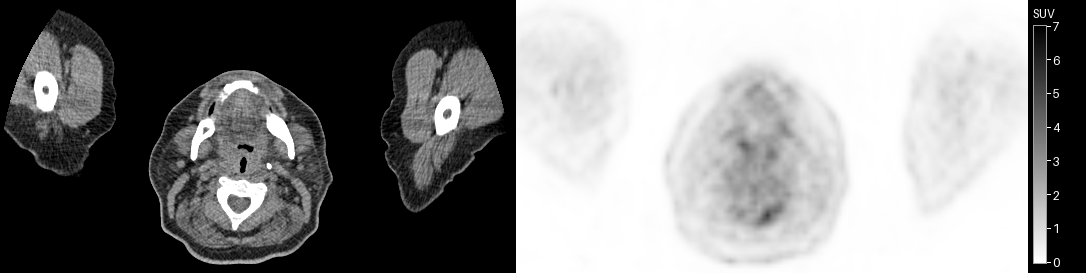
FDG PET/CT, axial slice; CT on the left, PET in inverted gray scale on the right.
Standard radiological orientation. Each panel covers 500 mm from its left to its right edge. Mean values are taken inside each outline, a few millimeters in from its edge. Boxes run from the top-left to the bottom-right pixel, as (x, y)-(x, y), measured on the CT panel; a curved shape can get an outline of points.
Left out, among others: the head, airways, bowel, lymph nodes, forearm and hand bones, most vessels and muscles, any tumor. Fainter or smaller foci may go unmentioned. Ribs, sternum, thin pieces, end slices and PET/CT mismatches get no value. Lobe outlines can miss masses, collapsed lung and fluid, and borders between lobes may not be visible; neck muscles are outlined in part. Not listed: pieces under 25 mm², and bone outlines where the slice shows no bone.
Level of the upper cervical spine.
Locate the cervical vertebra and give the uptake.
At (217, 176)-(267, 229); SUVmean about 2.8.
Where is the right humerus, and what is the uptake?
At (35, 70)-(57, 111); SUVmean about 1.0.
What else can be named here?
Left humerus: (435, 95)-(459, 135); SUVmean about 0.9
A focus of increased uptake lies at the level of the upper neck, left of the midline, next to the spine, at (243, 205)-(264, 223); peak SUV 5.3 in this picture. At the edge of a vertebra, degenerative change or muscle can take up FDG; infection, inflammation or a tumor can look the same.